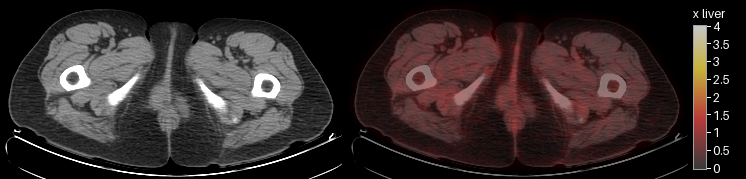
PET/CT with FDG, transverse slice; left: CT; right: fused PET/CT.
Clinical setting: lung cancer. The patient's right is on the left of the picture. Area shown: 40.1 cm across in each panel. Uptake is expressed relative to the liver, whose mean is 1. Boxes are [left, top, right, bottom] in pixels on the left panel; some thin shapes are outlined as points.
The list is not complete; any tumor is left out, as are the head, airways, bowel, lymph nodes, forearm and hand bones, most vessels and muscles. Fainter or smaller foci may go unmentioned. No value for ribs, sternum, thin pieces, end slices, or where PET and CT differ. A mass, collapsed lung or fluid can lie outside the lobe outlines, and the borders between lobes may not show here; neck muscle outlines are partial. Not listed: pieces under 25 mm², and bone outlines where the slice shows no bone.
Pelvic level.
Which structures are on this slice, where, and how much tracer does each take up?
Outlined structures:
- Left gluteus maximus: [226, 110, 288, 147]; mean uptake 0.4 times the liver's
- Right gluteus maximus: [49, 101, 113, 140]; mean uptake 0.4 times the liver's
- Left inferior pubic (ischiopubic) ramus and ischium: outline 198,80 224,102 224,110 216,109 208,101 198,84
- Right inferior pubic (ischiopubic) ramus and ischium: outline 135,75 138,77 124,97 114,105 109,104 108,96
- Left femur: [251, 73, 280, 97]; mean uptake 0.4 times the liver's
- Right femur: [60, 65, 91, 90]; mean uptake 0.5 times the liver's